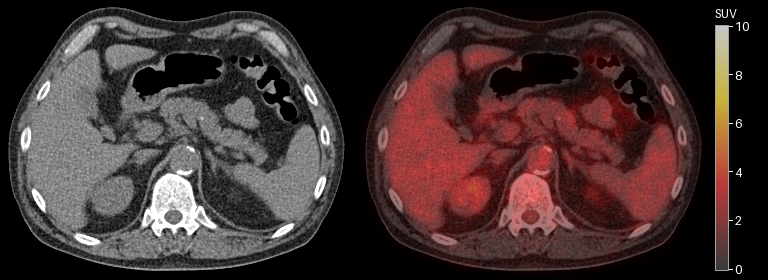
[18F]FDG PET/CT, transverse slice; CT on the left, PET fused with CT on the right.
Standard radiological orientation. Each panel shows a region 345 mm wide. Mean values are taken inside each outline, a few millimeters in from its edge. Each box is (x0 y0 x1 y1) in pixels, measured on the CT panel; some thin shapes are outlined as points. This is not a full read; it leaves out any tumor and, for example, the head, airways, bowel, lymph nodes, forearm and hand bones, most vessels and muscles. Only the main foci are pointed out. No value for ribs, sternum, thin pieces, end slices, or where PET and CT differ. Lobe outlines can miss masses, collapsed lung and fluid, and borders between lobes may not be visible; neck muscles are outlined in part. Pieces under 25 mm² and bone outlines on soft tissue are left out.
The slice passes through the abdomen.
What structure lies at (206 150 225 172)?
Left adrenal.
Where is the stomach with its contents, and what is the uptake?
At (121 53 225 110); mean SUV 0.4.
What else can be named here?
Left ribs: (304 85 316 104) and (321 125 328 142) and (315 176 325 196) and (195 207 216 227) and (272 224 293 236)
Right kidney: (90 176 133 215); mean SUV 3.2
Aorta: (169 145 197 172); mean SUV 2.9
IVC: (135 148 157 158)
Right ribs: (38 80 49 98) and (21 127 29 149) and (32 188 43 210) and (142 210 152 225) and (74 234 99 244)
Portal or splenic vein: (137 123 162 141) and (184 117 194 127); mean SUV 2.3
Liver: (29 50 134 229) and (104 45 154 69); mean SUV 2.7
Gallbladder: (77 88 97 118); mean SUV 1.4
Right adrenal: (129 159 145 164)
Right paraspinal muscles: (111 231 170 255); mean SUV 0.7
Spleen: (234 125 319 219); mean SUV 2.3
Left paraspinal muscles: (180 231 256 256); mean SUV 0.7
Vertebra: (151 174 199 235); mean SUV 2.7
Pancreas: outline 172,97 190,97 205,102 216,114 221,130 242,131 244,136 259,143 267,158 257,164 243,150 221,146 207,138 201,132 198,120 191,116 179,112 161,115 161,105; mean SUV 2.1
On PET there is increased uptake at (112 185 119 189), in or next to the right kidney (SUV up to 4.3 here).